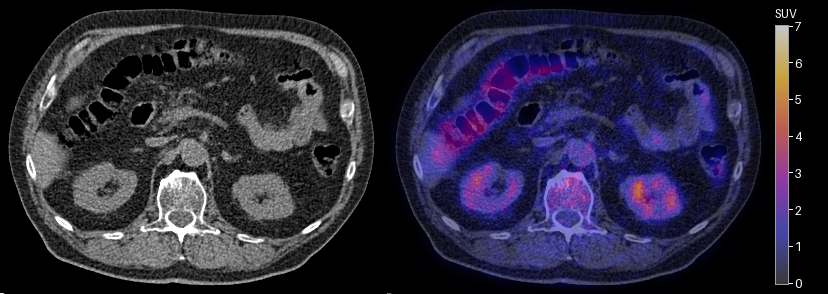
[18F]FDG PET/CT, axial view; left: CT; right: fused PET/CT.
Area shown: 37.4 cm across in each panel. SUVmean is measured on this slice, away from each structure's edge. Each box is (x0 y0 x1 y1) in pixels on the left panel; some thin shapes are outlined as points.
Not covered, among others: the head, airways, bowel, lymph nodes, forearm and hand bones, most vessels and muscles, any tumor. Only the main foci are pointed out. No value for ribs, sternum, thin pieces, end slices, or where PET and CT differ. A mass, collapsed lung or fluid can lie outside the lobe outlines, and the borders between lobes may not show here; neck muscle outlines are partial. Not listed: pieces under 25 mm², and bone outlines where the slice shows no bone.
Abdominal level.
| Structure | Location | Uptake |
|---|---|---|
| left adrenal gland | (220 150 239 161) | - |
| gallbladder | (68 99 78 109) | - |
| left kidney | (233 173 295 220) | SUVmean 2.6 |
| right kidney | (73 162 136 212) | SUVmean 2.2 |
| liver | (33 131 65 187) | SUVmean 1.7 |
| pancreas | (159 96 182 126) | SUVmean 1.0 |
| aorta | (180 139 207 166) | SUVmean 1.8 |
| inferior vena cava | (145 137 167 146) | - |
| portal and splenic vein | (174 105 198 119) and (213 116 222 123) | - |
| left deep back muscles | (186 234 269 267) | SUVmean 0.8 |
| right deep back muscles | (89 234 176 264) | SUVmean 0.8 |
| vertebra | (141 170 218 241) | SUVmean 2.1 |
| right ribs | (40 86 52 107) and (26 154 35 176) and (56 216 72 229) and (103 233 122 238) | - |
| left ribs | (343 112 353 119) and (347 160 355 178) and (303 221 319 232) and (239 234 262 241) | - |
On PET there is increased uptake at (248 183 253 197), in or next to the left kidney (peak SUV 4.8 in this picture).